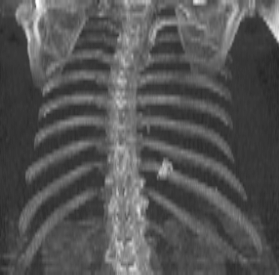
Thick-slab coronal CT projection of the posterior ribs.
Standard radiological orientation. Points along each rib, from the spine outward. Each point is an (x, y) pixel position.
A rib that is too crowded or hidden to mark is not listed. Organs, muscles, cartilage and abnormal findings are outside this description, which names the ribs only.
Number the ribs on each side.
Right 1st rib: (108, 8)
Right 3rd rib: (106, 26) (85, 26)
Left 3rd rib: (164, 21)
Right 4th rib: (105, 41) (84, 41)
Left 4th rib: (163, 39)
Right 5th rib: (102, 55) (81, 56)
Left 5th rib: (159, 57) (180, 57)
Right 6th rib: (97, 75) (76, 76)
Left 6th rib: (155, 78) (175, 78) (195, 82)
Right 7th rib: (94, 97) (73, 99) (52, 105)
Left 7th rib: (152, 97) (173, 101) (193, 105)
Right 8th rib: (93, 118) (72, 122) (51, 130)
Left 8th rib: (151, 118) (172, 126) (193, 129)
Right 9th rib: (93, 141) (72, 149) (52, 159)
Left 9th rib: (152, 143) (172, 152) (193, 158)
Right 10th rib: (93, 166) (73, 176) (53, 188)
Left 10th rib: (152, 166) (173, 176) (194, 185)
Right 11th rib: (94, 193) (74, 203) (54, 218)
Left 11th rib: (153, 194) (174, 209) (196, 226)
Right 12th rib: (95, 227) (77, 243) (58, 258)
Left 12th rib: (155, 226) (176, 237)